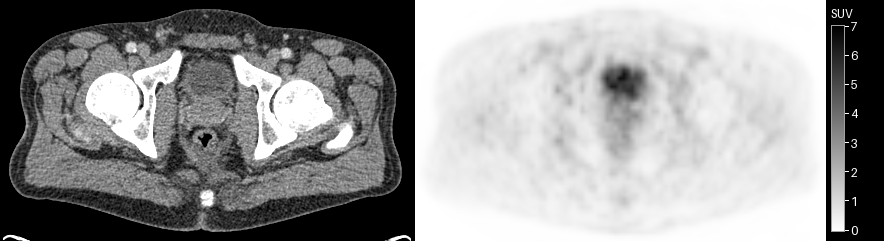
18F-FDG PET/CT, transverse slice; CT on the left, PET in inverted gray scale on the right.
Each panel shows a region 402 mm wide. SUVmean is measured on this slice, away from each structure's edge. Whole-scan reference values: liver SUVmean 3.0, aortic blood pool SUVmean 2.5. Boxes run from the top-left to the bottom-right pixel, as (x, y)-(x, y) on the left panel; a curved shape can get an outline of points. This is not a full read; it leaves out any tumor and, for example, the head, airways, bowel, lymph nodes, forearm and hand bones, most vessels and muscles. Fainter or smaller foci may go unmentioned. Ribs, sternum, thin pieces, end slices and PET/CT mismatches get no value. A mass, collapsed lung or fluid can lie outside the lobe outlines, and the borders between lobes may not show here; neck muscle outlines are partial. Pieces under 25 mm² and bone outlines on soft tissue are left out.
Pelvic level.
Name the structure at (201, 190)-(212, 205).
Coccyx or lowest sacrum.
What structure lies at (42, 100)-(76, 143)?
Right gluteus medius, SUVmean 1.0.
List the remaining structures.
Right femur: (85, 72)-(139, 125); SUVmean 0.6
Right iliopsoas: (91, 46)-(124, 66); SUVmean 0.8
Left gluteus maximus: (225, 143)-(381, 208); SUVmean 0.6
Right hip bone around the acetabulum: outline (176, 50) (183, 55) (175, 79) (164, 83) (155, 92) (152, 121) (155, 157) (151, 157) (120, 137) (113, 127) (144, 106) (144, 92) (134, 82) (134, 73) (164, 63); SUVmean 1.4
Urinary bladder: (180, 59)-(235, 98); peak SUV 6.6 in this picture
Left iliopsoas: (298, 53)-(333, 92); SUVmean 0.7
Right gluteus minimus: (71, 121)-(79, 132)
Right femoral artery: (125, 43)-(135, 52)
Left femoral vein: (267, 49)-(280, 63)
Left femur: (273, 79)-(332, 132) and (327, 125)-(351, 147); SUVmean 0.6
Right gluteus maximus: (31, 143)-(180, 205); SUVmean 0.6
Left femoral artery: (281, 47)-(292, 59)
Right femoral vein: (137, 44)-(149, 57)
Left acetabulum, superior pubic ramus and ischium: outline (234, 55) (240, 55) (251, 66) (280, 78) (280, 85) (270, 96) (269, 109) (295, 130) (295, 137) (290, 142) (277, 146) (263, 159) (254, 157) (259, 140) (256, 106) (259, 96) (252, 86) (237, 79); SUVmean 1.4